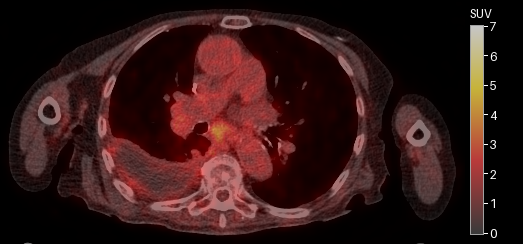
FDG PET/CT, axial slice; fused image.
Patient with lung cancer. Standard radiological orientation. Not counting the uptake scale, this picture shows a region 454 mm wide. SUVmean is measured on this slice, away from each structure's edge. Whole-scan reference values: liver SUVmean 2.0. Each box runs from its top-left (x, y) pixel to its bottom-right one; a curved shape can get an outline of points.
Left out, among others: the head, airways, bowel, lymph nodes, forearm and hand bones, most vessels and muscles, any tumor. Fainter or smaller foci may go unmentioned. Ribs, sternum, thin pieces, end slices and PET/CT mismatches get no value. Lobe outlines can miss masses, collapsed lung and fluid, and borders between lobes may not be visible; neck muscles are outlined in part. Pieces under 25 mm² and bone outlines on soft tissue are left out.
The slice passes through the chest.
[{"structure": "left lower lobe", "location": "(253, 145) to (347, 207)", "uptake": "SUVmean about 0.5, well below the liver"}, {"structure": "right lower lobe", "location": "(139, 133) to (209, 161)", "uptake": "SUVmean about 1.2, below the liver"}, {"structure": "left upper lobe", "location": "(241, 26) to (357, 156)", "uptake": "SUVmean about 0.5, well below the liver"}, {"structure": "right upper lobe", "location": "(110, 26) to (209, 145)", "uptake": "SUVmean about 0.5, well below the liver"}, {"structure": "aorta", "location": "(198, 36) to (240, 76) and (236, 134) to (270, 178)", "uptake": "SUVmean about 1.9, similar to the liver"}, {"structure": "pulmonary artery", "location": "(184, 59) to (264, 119) and (285, 143) to (293, 152)", "uptake": "SUVmean about 1.9, similar to the liver"}, {"structure": "left deep back muscles", "location": "(227, 213) to (261, 225)"}, {"structure": "right deep back muscles", "location": "(181, 210) to (217, 225)", "uptake": "SUVmean about 1.0"}, {"structure": "left humerus", "location": "(407, 120) to (429, 146)", "uptake": "SUVmean about 0.5"}, {"structure": "right humerus", "location": "(38, 97) to (60, 124)", "uptake": "SUVmean about 0.5"}, {"structure": "sternum", "location": "(221, 16) to (250, 28)"}, {"structure": "vertebrae (parts of two levels)", "location": "(203, 154) to (239, 172) and (188, 173) to (255, 216) and (219, 213) to (224, 225)", "uptake": "SUVmean about 1.4"}, {"structure": "right ribs", "location": "(134, 26) to (164, 50) and (104, 76) to (115, 96) and (99, 117) to (106, 136) and (102, 149) to (113, 172) and (114, 180) to (133, 202) and outline (202, 184) (205, 186) (205, 192) (197, 194) (187, 206) (177, 210) (151, 207) (158, 202) (187, 198) (197, 193)"}, {"structure": "left ribs", "location": "(298, 28) to (318, 42) and (339, 57) to (352, 75) and (356, 99) to (363, 115) and (353, 136) to (363, 155) and (328, 171) to (347, 198) and (239, 185) to (251, 199) and (251, 202) to (256, 208) and (265, 205) to (307, 216)"}]
A focus of increased uptake lies in the chest, near the midline, at (211, 123) to (229, 142); peak SUV 4.0 in this picture.